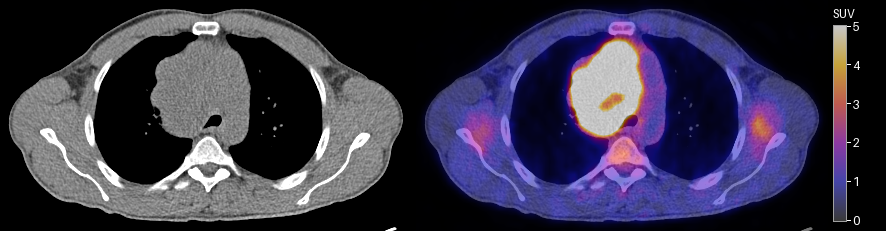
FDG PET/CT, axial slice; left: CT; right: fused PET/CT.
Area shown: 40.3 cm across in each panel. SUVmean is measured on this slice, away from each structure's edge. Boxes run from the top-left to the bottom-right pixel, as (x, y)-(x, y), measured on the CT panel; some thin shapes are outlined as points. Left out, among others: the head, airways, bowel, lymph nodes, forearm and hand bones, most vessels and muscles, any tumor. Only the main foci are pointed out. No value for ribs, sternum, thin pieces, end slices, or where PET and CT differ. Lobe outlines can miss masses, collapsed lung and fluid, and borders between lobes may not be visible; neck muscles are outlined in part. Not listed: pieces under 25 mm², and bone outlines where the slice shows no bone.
Chest.
| Structure | Location | Uptake |
|---|---|---|
| left lower lobe | (230, 146)-(294, 179) | - |
| left upper lobe | (228, 35)-(320, 169) | SUVmean 0.4 |
| right upper lobe | (95, 33)-(195, 183) | SUVmean 0.4 |
| aorta | (221, 55)-(249, 143) | SUVmean 1.4 |
| left deep back muscles | (213, 180)-(249, 206) | SUVmean 1.0 |
| right deep back muscles | (168, 183)-(204, 206) | SUVmean 1.1 |
| left scapula | outline (361, 133) (368, 134) (368, 138) (350, 153) (344, 168) (333, 178) (314, 188) (305, 203) (298, 203) (311, 188) (340, 169) (346, 161) (351, 144) | - |
| right scapula | outline (45, 128) (54, 132) (69, 162) (100, 186) (108, 198) (106, 200) (93, 181) (68, 165) (61, 150) (41, 133) (41, 130) | - |
| sternum | (192, 22)-(218, 34) | - |
| vertebrae (parts of two levels) | (189, 137)-(227, 164) and (189, 168)-(201, 174) and (217, 169)-(225, 173) and (188, 171)-(228, 190) and (176, 183)-(185, 187) | SUVmean 2.7 |
| right ribs | (95, 63)-(109, 91) and (85, 117)-(94, 145) and (155, 157)-(191, 189) and (99, 163)-(121, 186) | - |
| left ribs | (312, 69)-(324, 103) and (316, 129)-(328, 159) and (226, 157)-(243, 176) and (275, 172)-(304, 188) | - |
An area of increased uptake lies in the chest, right of the midline, next to the right upper lobe and the aorta, covering (152, 37)-(226, 138); peak above SUV 5, the top of the scale. A focus of increased uptake lies in the chest, left of the midline, at (336, 116)-(353, 137); peak SUV 3.6 in this picture.